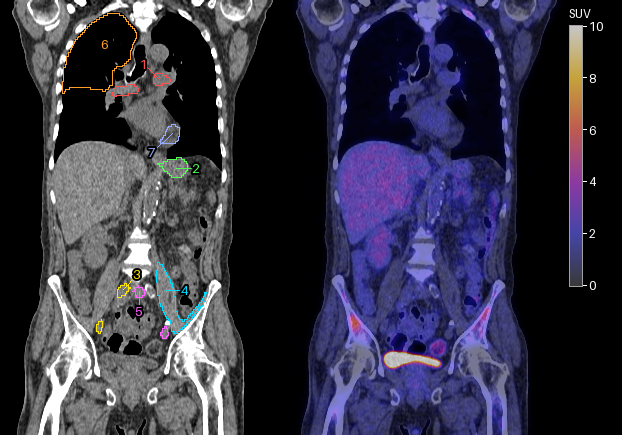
PET/CT with FDG, coronal view; left: CT; right: fused PET/CT.
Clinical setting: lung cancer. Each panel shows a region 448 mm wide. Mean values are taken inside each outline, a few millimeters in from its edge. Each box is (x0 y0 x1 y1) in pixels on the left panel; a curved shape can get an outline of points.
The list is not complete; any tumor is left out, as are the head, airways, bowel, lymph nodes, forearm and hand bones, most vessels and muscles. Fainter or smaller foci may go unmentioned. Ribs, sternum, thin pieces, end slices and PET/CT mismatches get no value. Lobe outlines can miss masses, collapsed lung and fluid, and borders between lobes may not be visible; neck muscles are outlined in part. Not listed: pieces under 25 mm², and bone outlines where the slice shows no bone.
The plane lies in the middle of the trunk.
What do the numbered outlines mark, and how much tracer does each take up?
1: pulmonary artery, SUVmean 1.8
2: stomach, SUVmean 2.0
3: right iliac or femoral vein, SUVmean 1.5
4: left iliopsoas, SUVmean 1.1
5: left iliac or femoral vein, SUVmean 1.3
6: right upper lobe, SUVmean 0.4
7: myocardium, SUVmean 1.1
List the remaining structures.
Left adrenal gland: (169 182 173 198)
Right adrenal gland: (117 191 128 213)
Urinary bladder: (102 352 117 366) and (134 358 156 366); peak above SUV 10, the top of the scale
Right kidney: (82 225 106 267); SUVmean 2.8
Liver: (54 141 125 243) and (131 154 146 179); SUVmean 2.7
Left lower lobe: (167 114 220 168); SUVmean 0.4
Right lower lobe: (54 88 128 160); SUVmean 0.4
Right middle lobe: (77 88 104 98)
Left upper lobe: (152 13 216 123); SUVmean 0.4
Pancreas: (173 186 196 203)
Spleen: (207 189 215 203)
Left atrium: (127 99 165 136); SUVmean 1.6
Aorta: (143 174 158 220) and (150 45 168 61); SUVmean 1.9
Left common iliac artery: (145 283 155 297); SUVmean 1.4
Left iliac artery: (165 321 169 327)
Right iliac artery: (109 296 130 310)
Inferior vena cava: (124 148 136 188) and (126 131 137 145); SUVmean 2.4
Left gluteus medius: (213 294 232 351); SUVmean 1.1
Right gluteus medius: (32 294 50 353); SUVmean 1.2
Left gluteus minimus: (204 304 217 355); SUVmean 1.0
Right gluteus minimus: (47 296 62 353); SUVmean 1.1
Right iliopsoas: outline 113,257 118,257 119,261 119,276 114,297 104,314 87,331 71,314 63,296 78,315 89,317 94,306 96,285 101,278 103,270; SUVmean 1.1
Left ilium and acetabulum: outline 213,279 220,286 209,298 205,309 200,332 203,348 200,350 188,348 179,353 175,359 173,357 170,360 169,370 165,374 167,352 171,341 190,323 204,305 206,296 209,293 209,285; SUVmean 2.2
Left inferior pubic (ischiopubic) ramus: (146 386 156 404); SUVmean 1.0
Right ilium and acetabulum: outline 51,276 58,277 59,290 65,306 93,343 98,376 93,372 93,364 89,363 81,351 63,350 63,336 66,330 63,325 60,304 56,294 49,286 48,279; SUVmean 1.6 away from the focus
Right inferior pubic (ischiopubic) ramus: (106 388 114 404)
Right acetabulum: (89 369 91 374)
Left clavicle: (192 0 203 5)
Right clavicle: (74 0 84 5)
Left femur: (174 347 223 434); SUVmean 1.1
Right femur: (38 347 89 434); SUVmean 1.1
Left humerus: (220 0 251 20); SUVmean 0.6
Right humerus: (27 0 59 23); SUVmean 0.5
Left scapula: (208 0 214 6)
Right scapula: (45 19 58 31) and (66 4 73 12)
Vertebrae (parts of five levels): (136 0 151 5) and (133 2 154 18) and (135 19 150 27) and (131 231 142 237) and (125 244 149 263) and (123 268 147 280); SUVmean 1.5
Right ribs: outline 117,0 120,0 124,4 124,6 117,6 116,8 112,8 107,12 103,12 102,14 104,7 114,6 and (130 15 132 20) and (75 24 84 33) and (66 41 72 50) and (59 56 65 65) and (57 69 62 76) and (56 84 60 95) and (57 101 61 113) and (54 126 57 140) and (49 157 53 168) and (51 191 55 201)
Left ribs: (156 6 159 8) and (179 11 191 20) and (201 32 208 40) and (211 49 216 57) and (215 66 219 74) and (216 81 220 87) and (216 97 220 108) and (218 118 222 132) and (221 144 224 156) and (221 171 225 181) and (216 204 220 215)
Increased uptake in or close to the urinary bladder lies at (99 351 156 368); peak above SUV 10, the top of the scale.
Focal uptake in the right ilium, at (65 315 75 331): peak SUV 6.1 in this picture.